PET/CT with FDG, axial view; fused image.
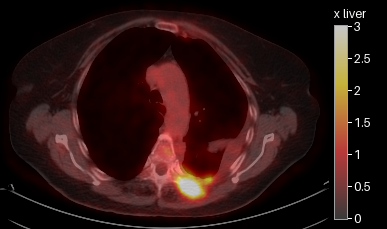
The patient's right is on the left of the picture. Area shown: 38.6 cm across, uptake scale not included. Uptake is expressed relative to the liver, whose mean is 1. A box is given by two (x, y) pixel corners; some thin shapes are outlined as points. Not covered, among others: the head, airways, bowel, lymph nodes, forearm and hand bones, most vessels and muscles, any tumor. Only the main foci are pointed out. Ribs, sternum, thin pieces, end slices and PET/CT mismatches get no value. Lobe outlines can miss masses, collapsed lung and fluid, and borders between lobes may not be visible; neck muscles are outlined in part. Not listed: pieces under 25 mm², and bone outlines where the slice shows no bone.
Chest.
Structures:
- Lower lobe of the left lung: (183, 133)-(221, 178); about 0.5 x liver
- Lower lobe of the right lung: (81, 125)-(157, 177); about 0.2 x liver
- Upper lobe of the left lung: (172, 37)-(246, 144) and (216, 147)-(225, 156); about 0.2 x liver
- Upper lobe of the right lung: (78, 28)-(173, 131); about 0.2 x liver
- Aorta: (158, 63)-(189, 135); about 0.7 x liver
- Left paraspinal muscles: (164, 184)-(186, 198)
- Right paraspinal muscles: (137, 180)-(155, 194)
- Left scapula: outline (271, 133) (273, 137) (265, 143) (262, 154) (252, 165) (238, 176) (235, 182) (231, 181) (237, 172) (246, 168) (254, 161) (261, 152) (264, 137)
- Right scapula: outline (62, 134) (65, 134) (67, 137) (67, 144) (74, 160) (96, 175) (100, 179) (100, 183) (95, 184) (93, 178) (73, 162) (65, 145) (56, 140) (56, 135)
- Sternum: (156, 22)-(176, 31)
- Vertebrae (parts of two levels): (151, 135)-(174, 162) and (139, 163)-(182, 185) and (158, 186)-(160, 195); about 1.1 x liver
- Right ribs: (74, 112)-(79, 130) and (79, 142)-(88, 157) and (143, 158)-(150, 168) and (95, 169)-(110, 180)
- Left ribs: (235, 75)-(249, 94) and (249, 107)-(256, 119) and (246, 130)-(252, 143) and (230, 155)-(244, 173) and (174, 160)-(181, 173)
There is a focus of increased uptake in the chest, left of the midline, next to the lower lobe of the left lung and the left paraspinal muscles (peak above the display maximum of 3 x liver), at (174, 165)-(213, 199).